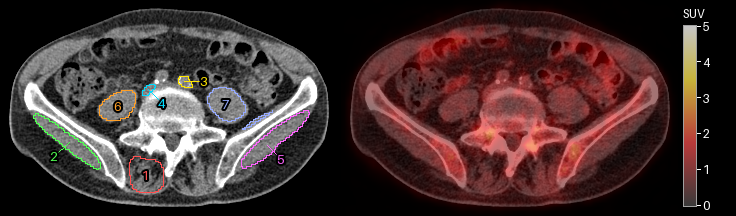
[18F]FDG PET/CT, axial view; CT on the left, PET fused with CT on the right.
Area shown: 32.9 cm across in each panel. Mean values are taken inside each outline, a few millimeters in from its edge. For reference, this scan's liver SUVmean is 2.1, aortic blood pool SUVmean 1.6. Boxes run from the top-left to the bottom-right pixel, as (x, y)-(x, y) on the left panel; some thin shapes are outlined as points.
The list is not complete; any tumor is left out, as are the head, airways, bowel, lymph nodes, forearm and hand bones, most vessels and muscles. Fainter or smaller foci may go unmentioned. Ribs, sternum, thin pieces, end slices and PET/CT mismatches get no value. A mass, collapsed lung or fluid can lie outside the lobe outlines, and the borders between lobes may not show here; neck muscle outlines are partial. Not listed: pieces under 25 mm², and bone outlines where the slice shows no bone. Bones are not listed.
Pelvic level.
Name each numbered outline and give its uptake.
1: right deep back muscles, SUVmean 0.7
2: right gluteus medius, SUVmean 0.8
3: left common iliac artery
4: right common iliac vein
5: left gluteus medius, SUVmean 0.7
6: right psoas, SUVmean 0.9
7: left psoas and iliacus, SUVmean 0.9
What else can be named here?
Right common iliac artery: (155, 70)-(168, 83)
Left common iliac vein: (161, 82)-(177, 86)
Left deep back muscles: (178, 161)-(212, 194); SUVmean 0.8
Right gluteus maximus: (93, 173)-(101, 178)